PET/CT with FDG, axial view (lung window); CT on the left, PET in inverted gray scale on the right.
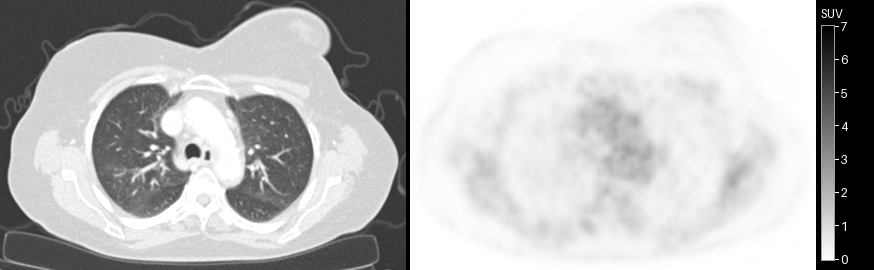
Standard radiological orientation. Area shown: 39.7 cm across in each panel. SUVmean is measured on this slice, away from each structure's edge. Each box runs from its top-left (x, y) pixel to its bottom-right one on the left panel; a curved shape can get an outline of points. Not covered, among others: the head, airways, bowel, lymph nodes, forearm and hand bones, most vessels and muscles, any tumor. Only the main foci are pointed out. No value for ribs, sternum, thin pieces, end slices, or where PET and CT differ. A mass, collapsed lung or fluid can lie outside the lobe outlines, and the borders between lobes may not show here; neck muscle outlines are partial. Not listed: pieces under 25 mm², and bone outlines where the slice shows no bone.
The slice passes through the chest.
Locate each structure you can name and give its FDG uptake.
[{"structure": "left lower lobe", "location": "(226, 187) to (287, 221)", "uptake": "SUVmean 0.4"}, {"structure": "right lower lobe", "location": "(125, 181) to (187, 217)"}, {"structure": "left upper lobe", "location": "(226, 94) to (313, 206)", "uptake": "SUVmean 0.5"}, {"structure": "right upper lobe", "location": "(92, 84) to (190, 209)", "uptake": "SUVmean 0.5"}, {"structure": "aorta", "location": "(186, 99) to (240, 181)", "uptake": "SUVmean 1.9"}, {"structure": "left deep back muscles", "location": "(208, 214) to (230, 232)", "uptake": "SUVmean 1.1"}, {"structure": "right deep back muscles", "location": "(172, 216) to (199, 230)", "uptake": "SUVmean 0.8"}, {"structure": "left scapula", "location": "outline (330, 177) (339, 177) (340, 181) (331, 185) (322, 202) (304, 215) (298, 225) (297, 234) (280, 241) (280, 238) (297, 223) (304, 213) (320, 201)"}, {"structure": "right scapula", "location": "outline (63, 170) (70, 170) (74, 173) (82, 196) (108, 221) (118, 227) (121, 236) (104, 230) (107, 225) (105, 219) (80, 197) (75, 184) (62, 176)"}, {"structure": "sternum", "location": "(184, 74) to (227, 92)"}, {"structure": "vertebrae (parts of two levels)", "location": "(191, 168) to (220, 193) and (172, 193) to (197, 221) and (206, 199) to (217, 210) and (194, 210) to (210, 227) and (220, 211) to (230, 223)", "uptake": "SUVmean 1.3"}, {"structure": "right ribs", "location": "(86, 104) to (102, 156) and (94, 187) to (111, 210) and outline (186, 187) (187, 200) (167, 220) (145, 227) (132, 227) (123, 223) (123, 219) (150, 219) (159, 216) (179, 200)"}, {"structure": "left ribs", "location": "(255, 87) to (273, 93) and (309, 124) to (317, 155) and (298, 181) to (314, 209) and outline (222, 191) (224, 201) (240, 218) (254, 224) (281, 224) (274, 229) (258, 232) (234, 223) (219, 204) (218, 196)"}]